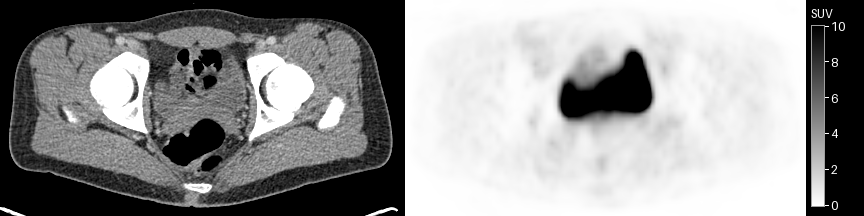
[18F]FDG PET/CT, axial view; CT on the left, PET in inverted gray scale on the right.
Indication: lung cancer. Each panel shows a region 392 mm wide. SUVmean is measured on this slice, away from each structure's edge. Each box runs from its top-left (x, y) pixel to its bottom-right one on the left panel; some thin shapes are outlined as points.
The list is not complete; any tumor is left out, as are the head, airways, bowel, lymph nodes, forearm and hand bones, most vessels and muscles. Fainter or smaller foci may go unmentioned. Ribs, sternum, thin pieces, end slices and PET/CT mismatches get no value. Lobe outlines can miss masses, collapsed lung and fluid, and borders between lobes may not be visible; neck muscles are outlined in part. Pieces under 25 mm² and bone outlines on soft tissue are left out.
Pelvis.
Urinary bladder, (225, 62) to (241, 101) and (156, 93) to (165, 107), peak above SUV 10, the top of the scale. Left external iliac or femoral artery: (267, 35) to (275, 44). Right external iliac or femoral artery at (116, 37) to (124, 44). Left external iliac or femoral vein: (255, 38) to (266, 51). Right external iliac or femoral vein at (127, 40) to (138, 50). Left gluteus maximus, (227, 123) to (361, 185), SUVmean 0.8. Right gluteus maximus (38, 125) to (174, 185): SUVmean 0.7. Right gluteus medius (35, 72) to (74, 125): SUVmean 0.7. The right gluteus minimus is at (64, 92) to (83, 111). Left iliopsoas (275, 31) to (314, 57): SUVmean 0.5. The right iliopsoas is at (76, 32) to (117, 56), SUVmean 0.7. Left hip bone around the acetabulum, (247, 52) to (292, 139), SUVmean 1.2. Right hip bone around the acetabulum (104, 52) to (148, 133): SUVmean 0.9. Coccyx or lowest sacrum at (187, 183) to (211, 191). The left femur is at (266, 63) to (314, 111) and (319, 97) to (344, 128), SUVmean 0.4. The right femur is at (90, 66) to (133, 107) and (67, 111) to (76, 121), SUVmean 0.2.
On PET there is increased uptake at (153, 48) to (248, 121), in or next to the urinary bladder (peak above SUV 10, the top of the scale).